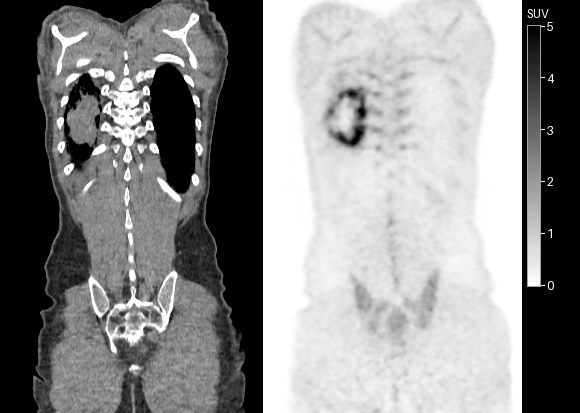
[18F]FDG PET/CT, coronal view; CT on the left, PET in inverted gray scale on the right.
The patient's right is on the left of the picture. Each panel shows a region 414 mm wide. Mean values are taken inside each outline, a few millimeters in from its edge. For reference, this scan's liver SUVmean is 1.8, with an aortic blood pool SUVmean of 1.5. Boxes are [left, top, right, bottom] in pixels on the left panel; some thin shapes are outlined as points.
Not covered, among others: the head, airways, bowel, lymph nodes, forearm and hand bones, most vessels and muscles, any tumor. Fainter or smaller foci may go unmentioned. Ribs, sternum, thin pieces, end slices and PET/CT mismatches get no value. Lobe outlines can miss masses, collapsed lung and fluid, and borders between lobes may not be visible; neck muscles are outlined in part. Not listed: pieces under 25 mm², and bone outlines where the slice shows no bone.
The plane lies in the back part of the trunk.
Left lower lobe [150, 65, 193, 191]: SUVmean about 0.5, well below the liver. Right lower lobe at [67, 141, 90, 159] and outline 84,74 87,74 93,85 82,85 81,87 78,87 70,97 74,84 78,82 79,76 83,76. Left deep back muscles [130, 155, 175, 298] and [128, 40, 149, 75]: SUVmean about 0.6. Right deep back muscles [79, 153, 128, 301] and [101, 42, 122, 82]: SUVmean about 0.6. The left gluteus maximus is at [144, 283, 218, 412], SUVmean about 0.5. Right gluteus maximus, [53, 286, 121, 412], SUVmean about 0.5. Left ilium [157, 271, 176, 324]: SUVmean about 1.7. Right ilium, [89, 276, 108, 317], SUVmean about 1.7. The sacrum and coccyx are at [105, 288, 164, 352] and [130, 366, 138, 373], SUVmean about 1.5. The left scapula is at outline 192,14 196,14 197,18 185,35 185,43 194,56 195,68 189,61 188,49 182,40 180,38 172,38 164,31 176,32 180,30 187,24, SUVmean about 1.1. Right scapula outline 52,26 55,26 62,37 77,37 84,33 78,41 65,47 58,73 57,63 62,52 62,46 60,40 54,36: SUVmean about 1.1. Vertebrae (parts of 13 levels) [124, 53, 126, 59] and [123, 65, 127, 75] and [105, 72, 113, 80] and [136, 72, 145, 82] and [119, 79, 133, 90] and [108, 91, 142, 106] and [109, 109, 144, 124] and [108, 127, 146, 145] and [111, 144, 118, 152] and [137, 144, 144, 152] and [123, 149, 130, 162] and [113, 160, 116, 166] and [139, 163, 141, 169] and [124, 169, 129, 180] and [124, 188, 128, 205] and [125, 209, 131, 227] and [128, 234, 132, 243] and [129, 255, 132, 261] and [129, 271, 134, 280]: SUVmean about 1.5. Right ribs: [76, 60, 88, 68] and [90, 69, 103, 76] and [66, 74, 75, 85] and [101, 86, 108, 94] and [60, 97, 67, 106] and [103, 102, 110, 113] and [57, 118, 62, 129] and [101, 123, 109, 131] and [57, 142, 63, 152] and [93, 144, 104, 154] and [64, 165, 71, 173] and [84, 183, 89, 191]. Left ribs at [155, 54, 183, 66] and [145, 69, 154, 76] and [184, 76, 193, 87] and [142, 86, 149, 94] and [193, 97, 199, 106] and [143, 102, 149, 111] and [195, 120, 199, 129] and [145, 121, 152, 129] and [196, 144, 201, 155] and [150, 144, 158, 152] and [192, 176, 198, 185] and outline 158,178 161,179 172,192 176,193 180,201 172,198 167,192 162,189 158,182.
Increased uptake in the chest, right of the midline, next to the right lower lobe covers [67, 88, 103, 147] (peak over SUV 5, where the scale ends). Focal uptake in the chest, right of the midline, at [65, 107, 70, 115]: peak SUV 3.4 in this picture.